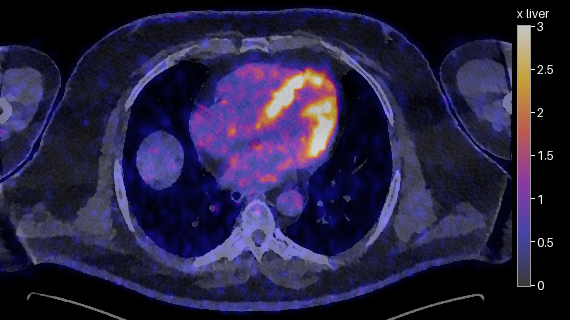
FDG PET/CT, axial slice; fused image.
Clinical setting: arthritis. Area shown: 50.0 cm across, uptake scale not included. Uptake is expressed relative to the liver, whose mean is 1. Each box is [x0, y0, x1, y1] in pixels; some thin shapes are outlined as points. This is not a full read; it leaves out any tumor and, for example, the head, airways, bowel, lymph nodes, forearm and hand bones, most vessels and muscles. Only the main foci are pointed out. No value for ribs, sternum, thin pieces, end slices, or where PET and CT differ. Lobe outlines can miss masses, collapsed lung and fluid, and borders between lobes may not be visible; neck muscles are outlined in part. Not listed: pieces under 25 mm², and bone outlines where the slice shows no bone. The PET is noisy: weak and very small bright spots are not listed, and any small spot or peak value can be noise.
Level of the lung bases and upper abdomen.
[{"structure": "liver", "location": "[135, 130, 185, 190]"}, {"structure": "left lower lobe", "location": "[287, 124, 392, 255]"}, {"structure": "right lower lobe", "location": "[121, 149, 240, 257]"}, {"structure": "right middle lobe", "location": "[124, 61, 205, 149]"}, {"structure": "left upper lobe", "location": "[338, 70, 386, 149]", "uptake": "mean uptake 0.1 times the liver's"}, {"structure": "myocardium", "location": "outline 304,74 325,77 334,85 339,101 339,120 336,138 327,155 313,166 298,167 295,164 310,156 328,132 331,96 322,84 304,84 257,132 255,125 278,93", "uptake": "mean uptake 2.7 times the liver's"}, {"structure": "left atrium", "location": "[226, 142, 294, 189]", "uptake": "mean uptake 0.9 times the liver's"}, {"structure": "right atrium", "location": "[189, 104, 251, 161]", "uptake": "mean uptake 0.9 times the liver's"}, {"structure": "left ventricle", "location": "[257, 84, 330, 163]", "uptake": "mean uptake 1.6 times the liver's"}, {"structure": "right ventricle", "location": "[218, 64, 303, 129]", "uptake": "mean uptake 1.0 times the liver's"}, {"structure": "aorta", "location": "[276, 190, 303, 215]", "uptake": "mean uptake 0.8 times the liver's"}, {"structure": "left deep back muscles", "location": "[263, 253, 308, 278]", "uptake": "mean uptake 0.2 times the liver's"}, {"structure": "right deep back muscles", "location": "[212, 253, 253, 277]", "uptake": "mean uptake 0.2 times the liver's"}, {"structure": "left humerus", "location": "[504, 92, 511, 111]"}, {"structure": "right humerus", "location": "[0, 98, 11, 122]"}, {"structure": "sternum", "location": "[240, 38, 268, 51]"}, {"structure": "vertebrae (parts of two levels)", "location": "[226, 201, 292, 260] and [253, 252, 263, 261]", "uptake": "mean uptake 0.5 times the liver's"}, {"structure": "right ribs", "location": "outline 167,58 171,66 152,76 140,88 133,103 126,110 124,105 138,82 and outline 117,161 125,193 126,209 133,230 127,226 118,203 114,173 and outline 238,227 239,237 222,256 196,266 186,264 221,245"}, {"structure": "left ribs", "location": "outline 345,54 379,85 390,105 393,123 389,121 385,108 371,84 341,58 and outline 395,171 399,173 399,187 393,209 376,238 370,244 366,244 377,230 381,211 388,200 392,181 397,173 and outline 276,229 295,244 326,257 327,261 320,263 293,254 287,245 276,237"}]